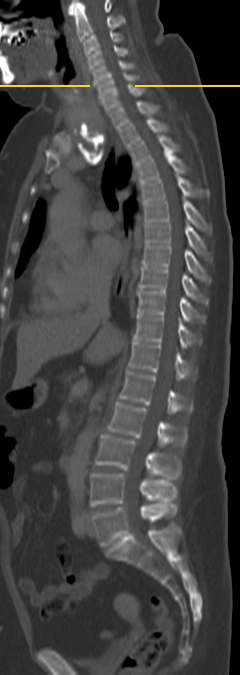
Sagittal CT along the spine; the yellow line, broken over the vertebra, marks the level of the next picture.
The slice is at C6.
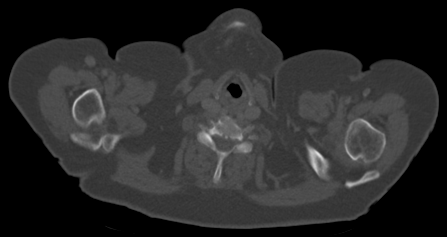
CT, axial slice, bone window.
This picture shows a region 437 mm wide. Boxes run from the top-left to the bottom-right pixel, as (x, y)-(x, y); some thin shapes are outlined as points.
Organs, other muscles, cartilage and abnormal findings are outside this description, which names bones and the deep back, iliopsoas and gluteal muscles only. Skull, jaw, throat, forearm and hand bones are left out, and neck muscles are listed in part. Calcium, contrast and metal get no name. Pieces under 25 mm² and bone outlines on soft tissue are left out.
On this slice:
- C6 vertebra: (198, 119)-(252, 149) and (236, 148)-(251, 152)
- Part of C7: (213, 150)-(228, 183) and (235, 142)-(251, 149) and (206, 135)-(214, 149)
- Left clavicle: (305, 144)-(330, 177)
- Right clavicle: (100, 134)-(122, 151)
- Left humerus: (343, 118)-(385, 164)
- Right humerus: (71, 88)-(105, 129)
- Left scapula: (347, 170)-(377, 187)
- Right scapula: (71, 127)-(102, 150)
- Left deep back muscles (part): (226, 156)-(250, 184)
- Right deep back muscles (part): (186, 148)-(210, 176)